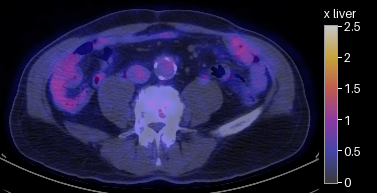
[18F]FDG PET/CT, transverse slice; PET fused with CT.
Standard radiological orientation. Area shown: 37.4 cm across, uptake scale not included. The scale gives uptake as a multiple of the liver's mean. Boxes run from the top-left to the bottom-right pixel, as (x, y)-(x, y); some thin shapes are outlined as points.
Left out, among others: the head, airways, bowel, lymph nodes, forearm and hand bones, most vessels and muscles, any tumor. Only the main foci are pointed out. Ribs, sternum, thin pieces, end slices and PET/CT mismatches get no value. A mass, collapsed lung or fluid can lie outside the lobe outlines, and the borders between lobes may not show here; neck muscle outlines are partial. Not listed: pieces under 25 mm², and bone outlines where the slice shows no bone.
Level of the iliac crests.
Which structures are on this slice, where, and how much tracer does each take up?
| Structure | Location | Uptake |
|---|---|---|
| aorta | (155, 57)-(176, 78) | mean uptake 0.7 times the liver's |
| inferior vena cava | (127, 65)-(149, 83) | mean uptake 0.7 times the liver's |
| left deep back muscles | (164, 137)-(213, 172) | mean uptake 0.2 times the liver's |
| right deep back muscles | (102, 140)-(154, 172) | mean uptake 0.3 times the liver's |
| left psoas | (183, 79)-(219, 121) | mean uptake 0.2 times the liver's |
| right psoas | (98, 76)-(132, 125) | mean uptake 0.3 times the liver's |
| left ilium | outline (258, 108) (261, 108) (258, 115) (242, 129) (224, 135) (217, 132) (224, 125) | - |
| vertebrae (parts of two levels) | (120, 93)-(195, 144) and (163, 134)-(166, 141) | mean uptake 0.5 times the liver's |